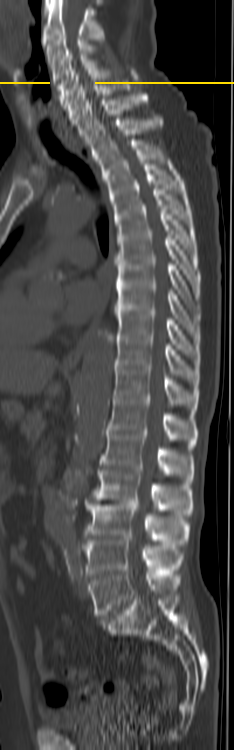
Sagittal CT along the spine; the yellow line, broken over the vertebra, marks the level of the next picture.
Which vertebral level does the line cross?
The line runs through the body of C5.
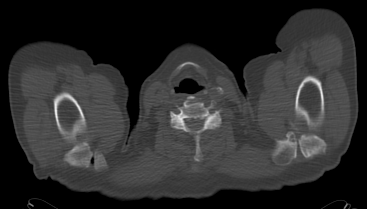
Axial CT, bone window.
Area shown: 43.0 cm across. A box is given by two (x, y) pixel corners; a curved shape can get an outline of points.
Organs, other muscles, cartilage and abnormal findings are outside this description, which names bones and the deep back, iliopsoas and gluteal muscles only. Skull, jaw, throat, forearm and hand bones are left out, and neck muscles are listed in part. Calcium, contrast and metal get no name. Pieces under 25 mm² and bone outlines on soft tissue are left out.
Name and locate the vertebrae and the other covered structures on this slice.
Labeled structures:
C5 vertebra: (170, 99)-(220, 132)
Part of C6: (194, 132)-(201, 161) and (217, 116)-(220, 124)
Left clavicle: (274, 133)-(297, 159)
Right clavicle: (94, 154)-(104, 167)
Left humerus: (295, 75)-(323, 130)
Right humerus: (54, 92)-(86, 145)
Left scapula: (297, 132)-(325, 157)
Right scapula: (66, 142)-(92, 165)
Left deep back muscles (part): (204, 140)-(218, 158)
Right deep back muscles (part): (169, 145)-(184, 160)